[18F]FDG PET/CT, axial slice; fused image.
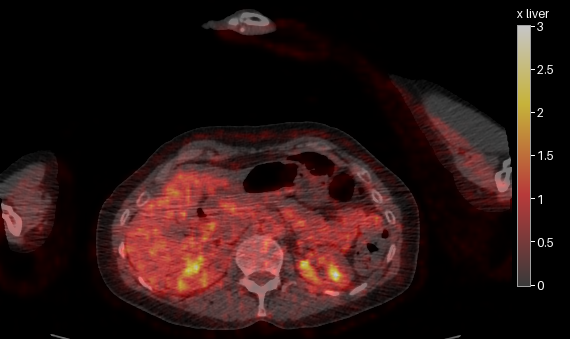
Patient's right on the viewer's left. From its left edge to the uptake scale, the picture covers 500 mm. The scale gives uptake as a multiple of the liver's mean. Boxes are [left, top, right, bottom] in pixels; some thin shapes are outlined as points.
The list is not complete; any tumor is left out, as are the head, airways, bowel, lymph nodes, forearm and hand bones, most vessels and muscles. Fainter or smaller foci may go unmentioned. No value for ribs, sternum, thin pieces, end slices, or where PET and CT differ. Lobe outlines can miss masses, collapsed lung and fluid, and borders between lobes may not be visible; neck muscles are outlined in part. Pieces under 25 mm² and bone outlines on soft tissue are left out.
The slice passes through the abdomen.
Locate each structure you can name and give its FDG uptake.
The left kidney is at [298, 247, 352, 288], mean uptake 1.3 times the liver's. Right kidney [167, 246, 225, 291]: mean uptake 1.3 times the liver's. Liver [126, 163, 252, 289]: here 0.9 times the whole liver's mean. Pancreas, [216, 198, 266, 228], mean uptake 0.9 times the liver's. The stomach is at [210, 158, 306, 206], mean uptake 0.2 times the liver's. Aorta [262, 217, 283, 236]: mean uptake 0.8 times the liver's. Inferior vena cava at [222, 223, 244, 242]. Left deep back muscles [268, 285, 327, 318]: mean uptake 0.3 times the liver's. Right deep back muscles, [189, 292, 256, 318], mean uptake 0.3 times the liver's. The left psoas is at [286, 255, 291, 274]. Right psoas: [228, 261, 236, 275]. Left humerus [495, 160, 511, 191]: mean uptake 0.3 times the liver's. Right humerus [3, 205, 21, 235]: mean uptake 0.6 times the liver's. The vertebra is at [235, 236, 282, 315] and [281, 282, 293, 291], mean uptake 0.8 times the liver's. The right ribs are at [137, 193, 146, 204] and [120, 210, 128, 224] and [118, 242, 123, 257] and [140, 278, 151, 289]. The left ribs are at [358, 170, 370, 180] and [372, 191, 382, 201] and [386, 211, 394, 223] and [388, 245, 394, 261] and [349, 284, 365, 294] and [324, 292, 337, 295].
Increased uptake in or close to the left kidney lies at [301, 261, 307, 267] and [331, 269, 339, 279]; brightest of these: peak above 3 times the liver's mean, the top of the scale. On PET there is increased uptake at [186, 263, 198, 273], in or next to the right kidney (peak uptake 2.8 times the liver's mean).